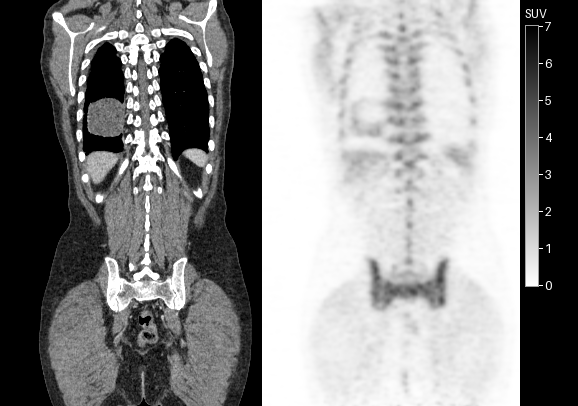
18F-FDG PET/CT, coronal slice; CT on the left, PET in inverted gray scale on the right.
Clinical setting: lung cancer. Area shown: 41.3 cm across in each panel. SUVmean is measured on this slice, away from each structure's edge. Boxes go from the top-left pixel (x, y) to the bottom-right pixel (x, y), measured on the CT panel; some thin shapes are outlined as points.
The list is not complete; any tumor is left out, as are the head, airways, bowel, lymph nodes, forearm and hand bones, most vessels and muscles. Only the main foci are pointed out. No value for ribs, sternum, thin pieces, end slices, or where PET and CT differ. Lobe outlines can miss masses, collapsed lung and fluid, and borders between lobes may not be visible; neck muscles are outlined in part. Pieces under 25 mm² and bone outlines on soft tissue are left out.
The plane lies in the back part of the trunk.
Anatomy and uptake:
Liver: (87, 151) to (117, 182); SUVmean 1.8
Left lower lobe: (159, 41) to (208, 158); SUVmean 0.4
Right lower lobe: (83, 66) to (123, 151); SUVmean 0.4
Left upper lobe: (171, 39) to (180, 40)
Right upper lobe: (88, 42) to (120, 82); SUVmean 0.5
Spleen: (184, 149) to (206, 165); SUVmean 2.3
Left deep back muscles: (151, 172) to (186, 264) and (142, 0) to (160, 32); SUVmean 0.8
Right deep back muscles: (107, 179) to (144, 266) and (116, 0) to (136, 34); SUVmean 0.8
Left gluteus maximus: (170, 279) to (235, 405); SUVmean 0.6
Right gluteus maximus: (51, 280) to (116, 405); SUVmean 0.6
Left gluteus medius: (185, 264) to (197, 294); SUVmean 0.7
Right gluteus medius: (96, 263) to (108, 289); SUVmean 0.7
Left ilium: (171, 257) to (185, 309); SUVmean 4.0
Right ilium: (105, 257) to (120, 311); SUVmean 3.5
Sacrum: (117, 267) to (174, 310); SUVmean 3.9
Left scapula: outline (210, 0) (215, 0) (215, 6) (214, 10) (205, 23) (203, 32) (205, 45) (211, 57) (211, 63) (209, 65) (207, 62) (206, 47) (204, 43) (202, 28) (198, 24) (186, 21) (183, 18) (184, 17) (196, 22) (201, 21) (207, 14)
Right scapula: outline (54, 12) (59, 12) (61, 14) (65, 25) (70, 31) (82, 32) (90, 24) (92, 26) (84, 32) (77, 33) (73, 37) (72, 53) (70, 59) (70, 80) (73, 87) (72, 95) (70, 91) (68, 72) (71, 39) (68, 32) (54, 20) (52, 15); SUVmean 1.9
Vertebrae (parts of 17 levels): (137, 0) to (139, 4) and (137, 11) to (141, 17) and (135, 22) to (142, 31) and (151, 28) to (159, 36) and (119, 30) to (127, 38) and (131, 34) to (148, 44) and (142, 43) to (155, 53) and (123, 45) to (137, 55) and (144, 52) to (151, 62) and (129, 54) to (136, 63) and (132, 70) to (136, 79) and (147, 70) to (150, 77) and (148, 85) to (153, 93) and (133, 87) to (137, 94) and (149, 101) to (155, 108) and (134, 102) to (138, 109) and (149, 114) to (157, 124) and (134, 116) to (139, 125) and (149, 129) to (160, 148) and (132, 131) to (144, 150) and (132, 147) to (162, 172) and (133, 166) to (137, 178) and (156, 166) to (161, 178) and (143, 175) to (151, 190) and (133, 187) to (136, 193) and (157, 187) to (161, 193) and (145, 196) to (148, 210) and (145, 215) to (148, 230) and (144, 234) to (148, 249) and (142, 254) to (150, 264); SUVmean 2.8
Right ribs: (100, 26) to (104, 29) and outline (113, 31) (117, 32) (116, 36) (112, 36) (111, 38) (101, 38) (100, 40) (98, 40) (93, 44) (87, 51) (85, 51) (88, 42) (92, 41) (93, 39) (100, 39) (101, 37) (103, 37) (107, 33) and (115, 42) to (123, 50) and (121, 54) to (127, 63) and (81, 59) to (89, 69) and (124, 67) to (130, 78) and (78, 76) to (85, 85) and (126, 80) to (131, 91) and (78, 91) to (83, 101) and (127, 96) to (132, 108) and (76, 109) to (81, 120) and (127, 113) to (132, 123) and (76, 130) to (81, 140) and (125, 134) to (131, 143) and (79, 151) to (84, 161) and (120, 160) to (127, 173) and (82, 174) to (87, 180) and (96, 194) to (101, 201)
Left ribs: (162, 28) to (192, 38) and (156, 40) to (164, 47) and (191, 47) to (200, 55) and (152, 51) to (158, 61) and (199, 62) to (206, 71) and (151, 64) to (156, 76) and (204, 78) to (209, 88) and (152, 78) to (158, 90) and (154, 94) to (159, 105) and (208, 95) to (212, 105) and (157, 111) to (162, 121) and (209, 116) to (212, 127) and (161, 132) to (169, 138) and (208, 140) to (212, 150) and (168, 158) to (178, 175) and (206, 164) to (211, 172) and (194, 188) to (201, 196)
Focal uptake in the chest, near the midline, next to the spine and a left rib, at (146, 59) to (153, 64): peak SUV 3.5 in this picture. There is a focus of increased uptake in the chest, near the midline, next to the spine (peak SUV 3.4 in this picture), at (135, 102) to (142, 110). There is a focus of increased uptake in the chest, right of the midline, next to a right rib and the spine (peak SUV 3.3 in this picture), at (132, 101) to (134, 108). A focus of increased uptake lies in the chest, near the midline, next to the spine, at (138, 118) to (142, 125); peak SUV 3.2 in this picture. There is a focus of increased uptake in the chest, right of the midline, next to the spine and a right rib (peak SUV 3.1 in this picture), at (127, 59) to (136, 64). There is a focus of increased uptake in the chest, near the midline, next to the spine (peak SUV 3.1 in this picture), at (145, 106) to (151, 110). At the edge of a vertebra, degenerative change or muscle can take up FDG; infection, inflammation or a tumor can look the same.